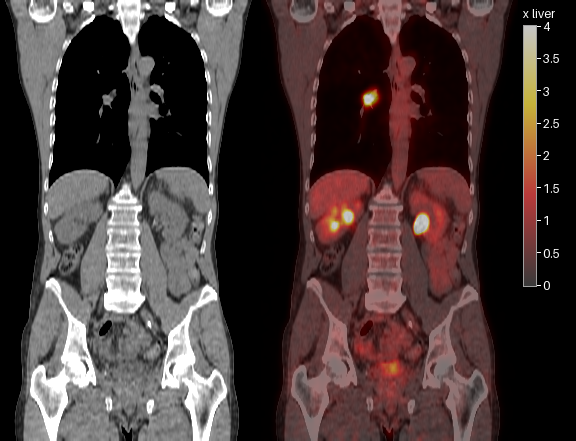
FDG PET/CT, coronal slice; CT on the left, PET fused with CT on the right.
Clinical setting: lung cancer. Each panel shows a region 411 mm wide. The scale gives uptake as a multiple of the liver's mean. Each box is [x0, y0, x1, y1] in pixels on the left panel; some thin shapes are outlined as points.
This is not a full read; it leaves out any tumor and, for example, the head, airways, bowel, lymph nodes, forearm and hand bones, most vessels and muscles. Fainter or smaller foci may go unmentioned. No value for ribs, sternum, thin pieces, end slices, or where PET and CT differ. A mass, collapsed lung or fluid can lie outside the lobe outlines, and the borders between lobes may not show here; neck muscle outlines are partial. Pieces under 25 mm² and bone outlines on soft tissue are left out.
The plane lies in the middle of the trunk.
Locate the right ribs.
At [81, 9, 93, 27] and [62, 41, 69, 49] and [56, 59, 61, 68] and [52, 78, 57, 90] and [50, 97, 55, 108] and [51, 116, 54, 124] and [50, 134, 54, 146] and [49, 153, 52, 168] and [45, 178, 47, 190] and [44, 203, 47, 215] and [49, 231, 52, 240].
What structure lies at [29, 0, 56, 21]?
Right humerus, mean uptake 0.1 times the liver's.
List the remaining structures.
Left gluteus minimus: [188, 325, 206, 368]; mean uptake 0.3 times the liver's
Left lower lobe: [146, 100, 208, 184]; mean uptake 0.2 times the liver's
Spleen: [156, 169, 207, 212]; mean uptake 0.7 times the liver's
Vertebrae (parts of 9 levels): [120, 0, 132, 2] and [119, 0, 138, 15] and [122, 16, 139, 30] and [124, 31, 136, 40] and [115, 185, 135, 202] and [108, 206, 138, 224] and [105, 228, 140, 249] and [107, 253, 140, 271] and [106, 275, 140, 296]; mean uptake 0.6 times the liver's
Right femur: [31, 360, 85, 440]; mean uptake 0.3 times the liver's
Right kidney: [55, 200, 102, 243]; mean uptake 1.7 times the liver's
Aorta: [131, 116, 148, 187] and [139, 56, 154, 80] and [141, 88, 148, 99]; mean uptake 0.7 times the liver's
Sacrum: [104, 294, 141, 312]; mean uptake 0.5 times the liver's
Right ilium and acetabulum: outline 49,278 54,278 57,281 62,299 66,303 69,312 78,322 84,325 85,346 93,366 95,384 92,384 91,381 88,384 83,384 86,372 79,365 67,365 66,362 62,362 68,334 68,319 51,288 45,287; mean uptake 0.5 times the liver's
Right scapula: [64, 3, 71, 12]
Left kidney: [149, 191, 188, 240]; mean uptake 1.1 times the liver's
Right inferior pubic (ischiopubic) ramus: [105, 397, 111, 409]
Left scapula: [192, 0, 196, 2]
Left iliac vein: [141, 310, 153, 321]
Left ilium and acetabulum: outline 206,285 215,291 216,299 211,299 210,302 205,303 205,306 200,306 199,309 195,309 192,313 187,334 189,346 194,357 193,365 183,365 182,368 175,369 177,387 162,387 165,357 168,352 168,335 185,318 188,310 197,302 201,296 201,291; mean uptake 0.4 times the liver's
Left humerus: [205, 0, 231, 15]; mean uptake 0.1 times the liver's
Right lower lobe: [49, 78, 130, 184]; mean uptake 0.2 times the liver's
Right iliopsoas: [61, 216, 105, 321]; mean uptake 0.4 times the liver's
Left ribs: [144, 3, 148, 5] and [165, 9, 178, 24] and [192, 34, 198, 40] and [201, 50, 206, 62] and [205, 72, 209, 83] and [207, 91, 211, 102] and [206, 113, 210, 124] and [206, 131, 210, 146] and [207, 156, 211, 171] and [209, 185, 212, 193] and [208, 213, 211, 221]
Left femur: [173, 363, 225, 440]; mean uptake 0.2 times the liver's
Liver: [49, 172, 107, 218]; here 1.0 times the whole liver's mean
Left clavicle: [165, 3, 174, 12]
Left inferior pubic (ischiopubic) ramus: [146, 400, 153, 412]
Left iliopsoas: outline 144,225 148,228 156,255 164,272 164,290 167,302 180,303 187,294 195,294 194,302 190,303 190,306 178,319 173,331 165,331 160,316 152,306 146,293 142,265 144,247 141,243 141,231; mean uptake 0.3 times the liver's
Right upper lobe: [58, 16, 129, 90]; mean uptake 0.2 times the liver's
Pulmonary artery: [153, 84, 162, 93]
Right gluteus medius: [29, 288, 58, 368]; mean uptake 0.4 times the liver's
Right adrenal gland: [105, 185, 108, 193]
Right clavicle: [83, 3, 93, 12]
Right gluteus minimus: [47, 322, 66, 365]; mean uptake 0.4 times the liver's
Left upper lobe: [139, 16, 205, 105]; mean uptake 0.2 times the liver's
Left gluteus medius: [195, 300, 226, 368]; mean uptake 0.3 times the liver's
Increased uptake in or close to the left kidney lies at [152, 213, 167, 234]; peak over 4 x liver, where the scale ends. Increased uptake in or close to the right kidney lies at [67, 206, 92, 230]; peak over 4 x liver, where the scale ends.
Focal uptake in the right lung field, in or next to the right lower lobe, at [100, 88, 118, 108]: peak over 4 x liver, where the scale ends.
There is increased uptake at [129, 363, 135, 371] (peak uptake 2.4 times the liver's mean).